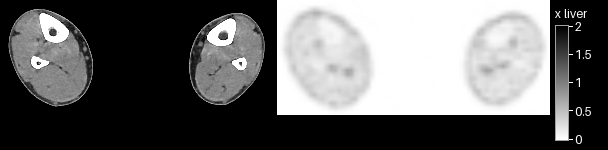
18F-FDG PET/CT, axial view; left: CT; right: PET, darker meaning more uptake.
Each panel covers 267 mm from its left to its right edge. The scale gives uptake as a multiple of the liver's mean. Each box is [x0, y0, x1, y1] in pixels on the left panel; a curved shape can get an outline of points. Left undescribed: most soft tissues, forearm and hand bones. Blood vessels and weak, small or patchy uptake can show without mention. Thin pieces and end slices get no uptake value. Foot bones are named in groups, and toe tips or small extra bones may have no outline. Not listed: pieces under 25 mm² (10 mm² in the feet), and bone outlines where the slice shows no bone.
The slice passes through the lower legs.
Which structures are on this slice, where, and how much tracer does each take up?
On this slice:
- Left fibula: [233, 57, 247, 70]
- Right fibula: [31, 55, 47, 68]
- Left tibia: [208, 17, 236, 47]; mean uptake 0.1 times the liver's
- Right tibia: [39, 12, 69, 42]; mean uptake 0.1 times the liver's